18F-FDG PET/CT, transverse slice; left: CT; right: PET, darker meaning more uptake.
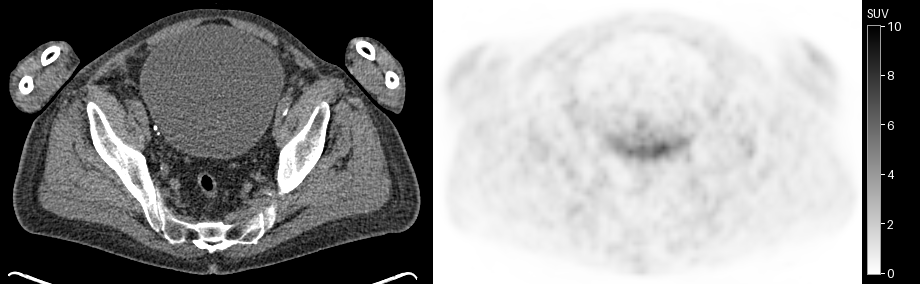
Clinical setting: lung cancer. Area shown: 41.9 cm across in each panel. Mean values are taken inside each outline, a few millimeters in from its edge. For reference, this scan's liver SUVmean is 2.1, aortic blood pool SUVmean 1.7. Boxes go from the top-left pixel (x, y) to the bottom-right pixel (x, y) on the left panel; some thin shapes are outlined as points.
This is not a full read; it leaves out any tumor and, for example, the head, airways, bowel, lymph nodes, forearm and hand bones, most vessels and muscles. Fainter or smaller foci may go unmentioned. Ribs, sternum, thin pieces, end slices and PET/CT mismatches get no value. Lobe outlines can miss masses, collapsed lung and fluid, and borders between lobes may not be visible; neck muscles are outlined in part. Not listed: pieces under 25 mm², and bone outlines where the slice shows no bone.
Pelvis.
[{"structure": "bladder", "location": "(140, 28) to (284, 158)", "uptake": "SUV up to 6.9 here"}, {"structure": "left iliac artery", "location": "(278, 96) to (291, 115)"}, {"structure": "right iliac artery", "location": "(129, 99) to (143, 118)"}, {"structure": "left iliac vein", "location": "(275, 112) to (283, 131)"}, {"structure": "right iliac vein", "location": "(138, 112) to (149, 136)"}, {"structure": "right paraspinal muscles", "location": "(182, 245) to (191, 250)"}, {"structure": "left gluteus maximus", "location": "outline (384, 180) (386, 195) (375, 207) (307, 228) (269, 248) (259, 245) (264, 237) (306, 209) (360, 196)", "uptake": "mean SUV 0.9"}, {"structure": "right gluteus maximus", "location": "outline (45, 189) (67, 199) (117, 209) (152, 229) (168, 248) (159, 250) (115, 228) (55, 212) (44, 202)", "uptake": "mean SUV 0.9"}, {"structure": "left gluteus medius", "location": "(298, 112) to (383, 204)", "uptake": "mean SUV 0.9"}, {"structure": "right gluteus medius", "location": "(45, 116) to (131, 205)", "uptake": "mean SUV 0.9"}, {"structure": "left gluteus minimus", "location": "outline (339, 106) (345, 106) (349, 111) (345, 155) (328, 170) (310, 178) (332, 142) (333, 119)", "uptake": "mean SUV 1.0"}, {"structure": "right gluteus minimus", "location": "outline (73, 105) (80, 106) (89, 139) (115, 172) (117, 181) (87, 164) (76, 150) (69, 118)", "uptake": "mean SUV 1.1"}, {"structure": "left iliopsoas muscle", "location": "outline (318, 80) (334, 91) (331, 96) (315, 103) (305, 124) (291, 138) (279, 141) (276, 138) (279, 120)", "uptake": "mean SUV 1.0"}, {"structure": "right iliopsoas muscle", "location": "(87, 88) to (143, 147)", "uptake": "mean SUV 0.9"}, {"structure": "left iliac bone", "location": "(278, 102) to (329, 193) and (267, 206) to (274, 224)", "uptake": "mean SUV 1.4"}, {"structure": "right iliac bone", "location": "outline (90, 102) (100, 109) (115, 135) (145, 159) (157, 202) (158, 218) (151, 224) (139, 200) (96, 150) (87, 111)", "uptake": "mean SUV 1.5"}, {"structure": "sacrum", "location": "outline (159, 200) (179, 222) (231, 225) (226, 229) (227, 240) (238, 239) (259, 214) (263, 219) (263, 233) (255, 242) (236, 242) (212, 252) (193, 242) (196, 231) (191, 227) (183, 229) (185, 241) (170, 242) (162, 230)", "uptake": "mean SUV 0.9"}]
Increased uptake in or close to the bladder lies at (184, 140) to (250, 159); SUV up to 6.9 here.